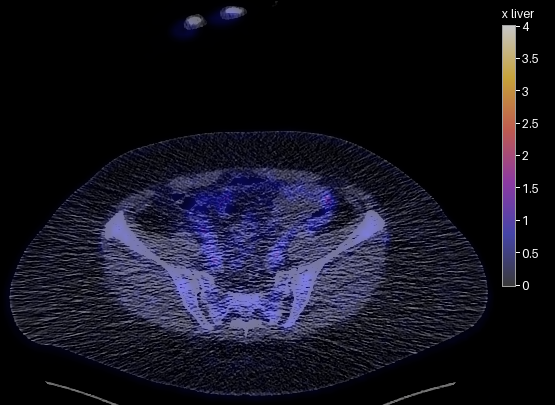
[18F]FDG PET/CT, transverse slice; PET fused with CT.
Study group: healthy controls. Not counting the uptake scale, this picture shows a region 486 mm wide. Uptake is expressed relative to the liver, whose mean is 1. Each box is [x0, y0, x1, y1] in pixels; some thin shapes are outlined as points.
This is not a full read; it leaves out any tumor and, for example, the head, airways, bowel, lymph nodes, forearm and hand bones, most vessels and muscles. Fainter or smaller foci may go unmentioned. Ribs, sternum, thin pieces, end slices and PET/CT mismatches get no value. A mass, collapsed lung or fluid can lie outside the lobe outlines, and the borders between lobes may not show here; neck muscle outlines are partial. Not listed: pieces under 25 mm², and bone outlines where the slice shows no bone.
The slice passes through the pelvis.
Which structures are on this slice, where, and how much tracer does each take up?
The left iliac artery is at [279, 236, 288, 244]. Right iliac artery: [201, 244, 209, 250]. Left iliac vein at [270, 248, 285, 263]. The right iliac vein is at [206, 247, 215, 256]. Left deep back muscles at [255, 328, 269, 337]. Right deep back muscles [216, 325, 242, 340]: mean uptake 0.2 times the liver's. Left gluteus maximus, outline 367,279 374,281 374,289 359,309 309,332 293,332 296,325 319,305, mean uptake 0.3 times the liver's. Right gluteus maximus outline 109,281 118,281 182,311 197,325 198,332 173,329 135,312 118,300: mean uptake 0.2 times the liver's. Left gluteus medius, [316, 233, 385, 293], mean uptake 0.2 times the liver's. The right gluteus medius is at [102, 245, 177, 300], mean uptake 0.3 times the liver's. Right gluteus minimus at [121, 245, 149, 261]. Left iliopsoas, [289, 214, 362, 263], mean uptake 0.3 times the liver's. Right iliopsoas [135, 228, 197, 266]: mean uptake 0.3 times the liver's. Left ilium outline 367,210 382,217 382,229 333,256 320,268 308,301 287,326 293,304 290,289 293,268 315,261 349,239 360,229: mean uptake 0.6 times the liver's. The right ilium is at outline 119,210 123,211 126,223 138,240 153,253 169,264 195,271 200,290 197,306 211,324 209,329 201,326 184,306 165,267 130,249 114,236 106,236 106,224, mean uptake 0.6 times the liver's. Sacrum [196, 271, 292, 324] and [229, 318, 262, 335]: mean uptake 0.6 times the liver's.